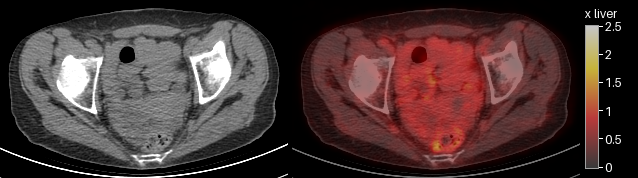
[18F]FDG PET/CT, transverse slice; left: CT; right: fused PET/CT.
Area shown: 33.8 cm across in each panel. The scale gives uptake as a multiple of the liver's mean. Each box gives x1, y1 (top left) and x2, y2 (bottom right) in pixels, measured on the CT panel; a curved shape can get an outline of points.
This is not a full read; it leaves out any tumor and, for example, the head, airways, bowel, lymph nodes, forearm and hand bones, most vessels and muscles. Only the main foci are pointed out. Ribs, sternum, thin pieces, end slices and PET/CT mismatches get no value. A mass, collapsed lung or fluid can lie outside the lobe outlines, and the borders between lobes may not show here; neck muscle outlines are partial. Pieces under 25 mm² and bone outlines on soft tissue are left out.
The slice passes through the pelvis.
Left external iliac or femoral artery: x1=191 y1=38 x2=197 y2=43. Right external iliac or femoral artery at x1=85 y1=40 x2=93 y2=46. Left external iliac or femoral vein: x1=184 y1=42 x2=192 y2=56. Right external iliac or femoral vein at x1=92 y1=44 x2=101 y2=55. The left gluteus maximus is at outline 260,85 261,91 248,121 204,147 190,152 180,150 181,145 191,135, mean uptake 0.3 times the liver's. The right gluteus maximus is at outline 34,99 49,103 101,134 117,145 124,152 125,158 115,157 52,132 44,125, mean uptake 0.3 times the liver's. Left gluteus medius x1=236 y1=34 x2=264 y2=94: mean uptake 0.2 times the liver's. Right gluteus medius, x1=20 y1=44 x2=46 y2=98, mean uptake 0.3 times the liver's. Left gluteus minimus, outline 236,35 243,46 245,64 235,86 222,95 232,71 235,58 233,38, mean uptake 0.3 times the liver's. The right gluteus minimus is at outline 46,53 48,54 49,70 64,99 58,97 50,89 41,74 39,66. The left iliopsoas is at x1=194 y1=25 x2=226 y2=51, mean uptake 0.3 times the liver's. Right iliopsoas x1=59 y1=35 x2=91 y2=57: mean uptake 0.4 times the liver's. The left ilium and acetabulum are at x1=190 y1=41 x2=230 y2=103, mean uptake 0.3 times the liver's. Right ilium and acetabulum, x1=60 y1=56 x2=101 y2=113, mean uptake 0.4 times the liver's. Coccyx or lowest sacrum: x1=133 y1=151 x2=170 y2=162. Right femur at x1=59 y1=71 x2=75 y2=90.